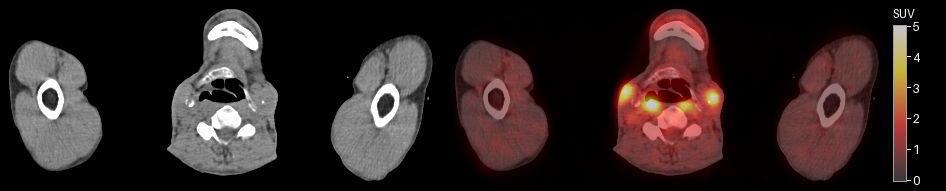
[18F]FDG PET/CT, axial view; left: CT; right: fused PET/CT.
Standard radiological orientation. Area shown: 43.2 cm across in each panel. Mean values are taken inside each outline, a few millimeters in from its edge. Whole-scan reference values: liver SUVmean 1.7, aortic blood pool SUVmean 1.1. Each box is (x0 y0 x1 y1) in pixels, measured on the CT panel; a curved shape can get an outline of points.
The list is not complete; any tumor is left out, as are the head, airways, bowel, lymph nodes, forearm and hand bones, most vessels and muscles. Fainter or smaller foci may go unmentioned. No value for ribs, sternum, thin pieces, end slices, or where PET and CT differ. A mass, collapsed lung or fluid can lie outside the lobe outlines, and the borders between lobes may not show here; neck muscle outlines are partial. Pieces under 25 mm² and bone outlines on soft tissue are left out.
Level of the middle cervical spine.
On this slice:
Left deep back muscles (part): (235 147 243 157)
Left humerus: (371 82 398 128); SUVmean 0.5
Right humerus: (38 78 63 119); SUVmean 0.6
Cervical vertebrae (parts of two levels): (217 105 238 125) and (213 114 221 128) and (233 117 239 127) and (197 123 216 139) and (239 125 253 135)
There is a focus of increased uptake at the level of the middle of the neck, right of the midline, in front of the spine (peak above SUV 5, the top of the scale), at (194 96 214 113). A focus of increased uptake lies at the level of the middle of the neck, far left of the midline, at (259 90 273 106); peak above SUV 5, the top of the scale. Focal uptake at the level of the middle of the neck, far right of the midline, at (172 84 187 103): peak SUV 4.9 in this picture. There is a focus of increased uptake at the level of the middle of the neck, left of the midline, next to the spine (peak SUV 4.1 in this picture), at (232 101 247 111).